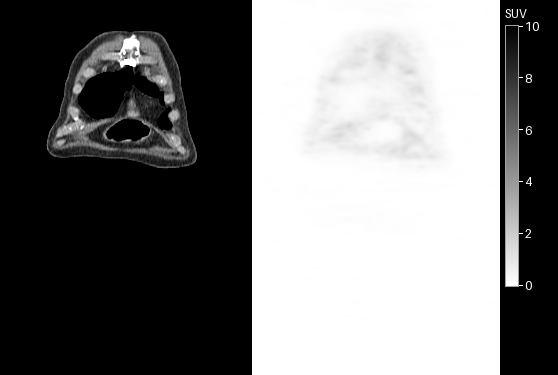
18F-FDG PET/CT, coronal view; left: CT; right: PET, darker meaning more uptake.
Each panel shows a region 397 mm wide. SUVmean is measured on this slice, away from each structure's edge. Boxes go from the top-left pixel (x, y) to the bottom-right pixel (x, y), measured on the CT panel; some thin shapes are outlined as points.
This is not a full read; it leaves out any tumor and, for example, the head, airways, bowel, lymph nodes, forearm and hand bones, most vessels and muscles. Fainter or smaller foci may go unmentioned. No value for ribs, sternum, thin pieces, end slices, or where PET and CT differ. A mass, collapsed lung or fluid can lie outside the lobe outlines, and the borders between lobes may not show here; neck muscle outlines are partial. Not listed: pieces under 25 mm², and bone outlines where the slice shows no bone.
The plane lies in the front part of the trunk.
Right middle lobe, (79, 77) to (131, 117), SUVmean about 0.2. Left upper lobe: outline (136, 77) (154, 84) (158, 93) (161, 94) (162, 102) (158, 95) (148, 95) (141, 91) (134, 83) and (158, 114) to (169, 128). Right upper lobe: (100, 67) to (132, 81). Stomach, (104, 120) to (150, 141), SUVmean about 0.2. The sternum is at (119, 36) to (138, 66).